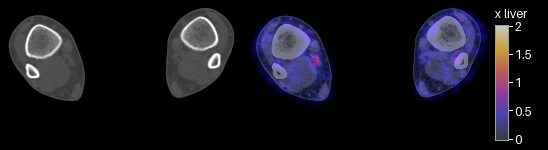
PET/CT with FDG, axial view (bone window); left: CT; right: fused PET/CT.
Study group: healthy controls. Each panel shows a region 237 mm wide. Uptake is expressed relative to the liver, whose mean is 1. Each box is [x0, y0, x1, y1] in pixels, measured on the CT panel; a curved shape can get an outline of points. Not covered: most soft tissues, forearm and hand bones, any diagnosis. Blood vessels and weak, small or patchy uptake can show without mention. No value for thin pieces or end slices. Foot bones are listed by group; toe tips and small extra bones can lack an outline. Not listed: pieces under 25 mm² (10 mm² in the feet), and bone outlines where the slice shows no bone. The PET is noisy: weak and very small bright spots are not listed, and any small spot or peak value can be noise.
The slice passes through the lower legs.
Structures:
- Left fibula: [207, 52, 220, 69]
- Right fibula: [25, 63, 39, 78]
- Left tibia: [179, 16, 218, 51]; mean uptake 0.1 times the liver's
- Right tibia: [24, 24, 62, 59]; mean uptake 0.1 times the liver's